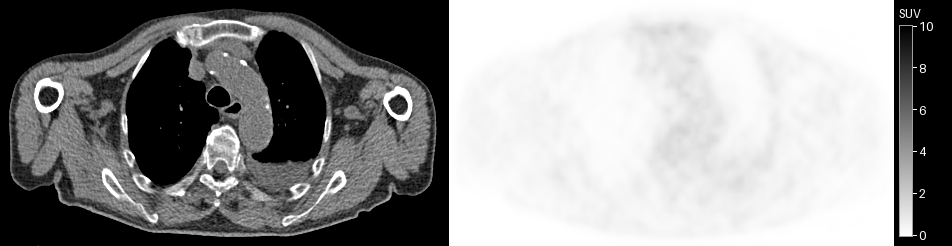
FDG PET/CT, transverse slice; left: CT; right: PET, darker meaning more uptake.
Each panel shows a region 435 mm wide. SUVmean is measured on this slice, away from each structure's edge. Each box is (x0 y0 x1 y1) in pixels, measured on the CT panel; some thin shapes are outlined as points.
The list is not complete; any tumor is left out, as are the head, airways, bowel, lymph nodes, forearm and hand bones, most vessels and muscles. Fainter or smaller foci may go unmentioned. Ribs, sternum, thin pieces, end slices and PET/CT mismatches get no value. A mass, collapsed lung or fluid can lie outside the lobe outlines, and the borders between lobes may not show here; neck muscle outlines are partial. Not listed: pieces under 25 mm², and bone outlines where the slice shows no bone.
The slice passes through the chest.
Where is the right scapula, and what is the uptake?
Outline 104,168 112,172 126,194 132,194 148,208 149,215 156,214 155,221 144,218 134,210 132,204 116,197 106,187 102,180; SUVmean about 0.6.
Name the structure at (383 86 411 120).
Left humerus, SUVmean about 0.3.
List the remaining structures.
Left lower lobe: (251 147 309 186); SUVmean about 0.9
Left deep back muscles: (223 189 252 209); SUVmean about 0.5
Sternum: (193 20 255 44)
Right lower lobe: (156 166 190 183)
Left ribs: (304 46 319 79) and (324 121 329 140) and (237 155 244 171) and (313 158 323 175) and (290 184 307 198)
Right upper lobe: (126 41 218 180); SUVmean about 0.2
Left upper lobe: (257 32 324 162); SUVmean about 0.3
Right humerus: (34 78 63 112); SUVmean about 0.3
Left scapula: outline 337,170 344,173 343,185 336,192 325,194 310,209 308,215 303,214 284,224 285,217 304,213 316,202; SUVmean about 0.6
Right ribs: (133 52 148 77) and (121 116 127 131) and (124 150 134 165) and (134 174 152 191) and (173 181 189 195)
Right deep back muscles: (185 186 213 208); SUVmean about 0.4
Vertebrae (parts of two levels): (213 126 238 142) and (205 136 238 171) and (200 173 238 196); SUVmean about 1.1
Aorta: (213 56 272 149); SUVmean about 1.0